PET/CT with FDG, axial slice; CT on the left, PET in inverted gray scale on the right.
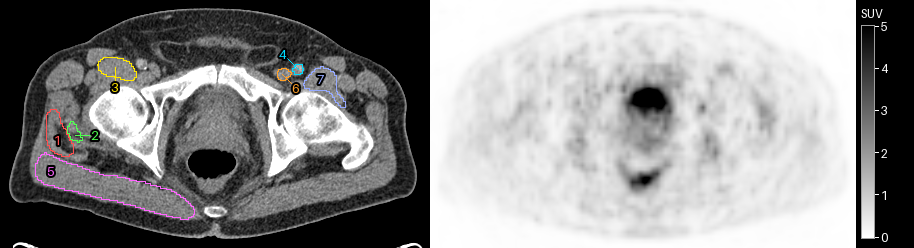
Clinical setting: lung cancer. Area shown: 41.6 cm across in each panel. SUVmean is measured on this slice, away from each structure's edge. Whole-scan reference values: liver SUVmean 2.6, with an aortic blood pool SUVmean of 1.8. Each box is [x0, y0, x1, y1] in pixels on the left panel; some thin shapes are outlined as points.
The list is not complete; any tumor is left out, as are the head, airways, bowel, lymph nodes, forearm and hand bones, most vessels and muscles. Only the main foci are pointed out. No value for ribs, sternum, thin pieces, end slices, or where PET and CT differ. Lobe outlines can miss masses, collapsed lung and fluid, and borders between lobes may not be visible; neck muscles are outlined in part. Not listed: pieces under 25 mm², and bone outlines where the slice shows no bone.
Pelvis.
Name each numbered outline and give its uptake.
1: right gluteus medius, SUVmean 0.8
2: right gluteus minimus
3: right iliopsoas, SUVmean 0.7
4: left femoral artery
5: right gluteus maximus, SUVmean 0.5
6: left femoral vein
7: left iliopsoas, SUVmean 0.7
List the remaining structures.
Urinary bladder: [196, 89, 241, 114]; peak above SUV 5, the top of the scale
Right femoral artery: [137, 58, 146, 68]
Right femoral vein: [147, 63, 159, 76]
Left gluteus maximus: outline 384,155 391,161 390,176 373,187 262,216 240,217 237,214 241,201 263,189 321,175 360,171; SUVmean 0.6
Left acetabulum, ischium and pubic bone: outline 224,64 245,69 255,80 282,94 276,111 277,123 303,140 307,148 271,176 267,174 272,162 271,134 267,125 269,104 262,96 247,100 233,88 218,82; SUVmean 1.4
Right hip bone: outline 204,66 213,66 216,71 213,82 203,83 190,96 171,100 163,108 157,138 160,169 157,174 136,154 120,147 118,141 145,128 154,119 154,106 141,89 176,80; SUVmean 1.2
Coccyx or lowest sacrum: [206, 206, 225, 216]
Left femur: [283, 92, 373, 168]; SUVmean 0.8
Right femur: [88, 86, 147, 140]; SUVmean 0.6
There is increased uptake outside the named organs at [202, 176, 221, 184] (peak above SUV 5, the top of the scale).